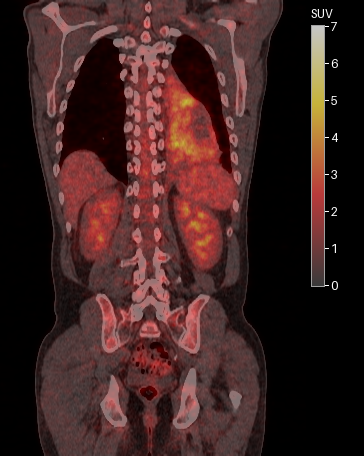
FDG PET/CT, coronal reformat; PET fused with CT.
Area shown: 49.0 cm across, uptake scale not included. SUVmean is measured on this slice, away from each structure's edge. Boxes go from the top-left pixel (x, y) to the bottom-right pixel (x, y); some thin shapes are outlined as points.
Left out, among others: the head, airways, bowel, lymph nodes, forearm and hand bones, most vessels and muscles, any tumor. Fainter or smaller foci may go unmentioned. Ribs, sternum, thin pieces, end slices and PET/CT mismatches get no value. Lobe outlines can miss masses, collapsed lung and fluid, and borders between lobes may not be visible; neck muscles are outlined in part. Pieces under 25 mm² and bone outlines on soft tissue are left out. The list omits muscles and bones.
The plane lies in the back part of the trunk.
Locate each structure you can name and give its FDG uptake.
On this slice:
Left kidney: (174, 197) to (221, 267); SUVmean 2.3
Right kidney: (80, 190) to (119, 258); SUVmean 2.0
Liver: (60, 152) to (115, 226); SUVmean 1.6
Left lower lobe: (224, 161) to (229, 172)
Right lower lobe: (60, 71) to (126, 183); SUVmean 0.4
Left upper lobe: outline (182, 38) (193, 39) (198, 43) (209, 60) (217, 90) (220, 115) (227, 135) (228, 149) (226, 151) (228, 152) (228, 160) (221, 159) (224, 150) (219, 147) (212, 116) (203, 101) (195, 97) (182, 82) (174, 68) (173, 53) (177, 50) (179, 39); SUVmean 0.6
Right upper lobe: (80, 39) to (120, 72); SUVmean 0.4
Spleen: (176, 167) to (231, 209); SUVmean 2.1
On PET there is increased uptake at (191, 221) to (195, 224) and (198, 242) to (201, 243), in or next to the left kidney (highest among them: peak SUV 4.3 in this picture).
Increased uptake in the chest, left of the midline covers (167, 86) to (196, 147) (peak SUV 5.1 in this picture). A focus of increased uptake lies in the lower chest or upper abdomen, left of the midline, at (187, 148) to (190, 153); peak SUV 4.3 in this picture. There is a focus of increased uptake in the chest, left of the midline (peak SUV 2.8 in this picture), at (168, 79) to (172, 83). Focal uptake in the chest, left of the midline, at (203, 141) to (204, 145): peak SUV 2.7 in this picture.